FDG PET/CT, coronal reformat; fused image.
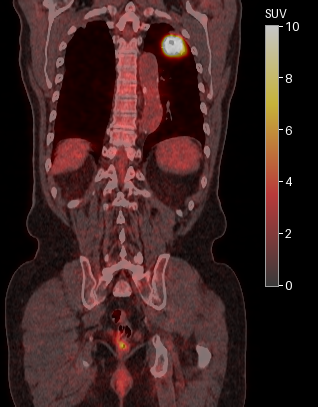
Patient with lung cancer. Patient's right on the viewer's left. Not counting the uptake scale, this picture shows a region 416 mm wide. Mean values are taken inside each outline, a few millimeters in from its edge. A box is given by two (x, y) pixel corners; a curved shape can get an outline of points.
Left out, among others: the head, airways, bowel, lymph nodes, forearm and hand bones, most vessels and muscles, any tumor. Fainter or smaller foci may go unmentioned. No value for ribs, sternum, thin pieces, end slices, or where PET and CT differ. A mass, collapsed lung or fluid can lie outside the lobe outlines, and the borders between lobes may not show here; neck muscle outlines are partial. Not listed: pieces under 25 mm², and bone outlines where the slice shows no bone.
The plane lies in the back part of the trunk.
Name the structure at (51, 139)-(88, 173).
Liver, SUVmean 2.6.
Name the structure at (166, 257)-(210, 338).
Left gluteus medius, SUVmean 0.9.
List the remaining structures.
Left ilium: (150, 253)-(168, 308); SUVmean 1.4
Spleen: (156, 137)-(200, 173); SUVmean 2.3, similar to the liver
Right ischium: (82, 362)-(88, 367)
Right gluteus maximus: (24, 278)-(91, 406); SUVmean 0.7
Right lower lobe: (54, 60)-(114, 157); SUVmean 0.7, well below the liver
Left ribs: (155, 9)-(168, 18) and (141, 23)-(148, 29) and (182, 30)-(188, 38) and (137, 36)-(141, 44) and (190, 47)-(196, 55) and (197, 64)-(201, 72) and (198, 84)-(203, 93) and (200, 103)-(205, 113) and (203, 124)-(208, 134) and (204, 146)-(208, 157) and (135, 150)-(139, 157) and (135, 171)-(143, 179) and (201, 176)-(205, 187) and (189, 201)-(192, 209) and (176, 210)-(181, 215)
Left upper lobe: outline (159, 23) (166, 24) (166, 27) (163, 28) (163, 31) (160, 30) (161, 37) (155, 35) (154, 31) (153, 40) (162, 57) (170, 62) (181, 62) (186, 59) (189, 53) (196, 72) (177, 65) (171, 65) (166, 61) (157, 59) (155, 53) (143, 50) (150, 26); SUVmean 0.9, well below the liver
Right gluteus medius: (63, 259)-(81, 301); SUVmean 0.9
Left lower lobe: (143, 60)-(203, 155); SUVmean 0.8, well below the liver
Left femur: (197, 345)-(210, 367); SUVmean 0.4
Left deep back muscles: (127, 201)-(163, 260) and (135, 0)-(150, 12); SUVmean 0.9
Left scapula: outline (186, 0) (188, 0) (188, 3) (190, 4) (192, 9) (200, 9) (201, 11) (204, 11) (205, 13) (208, 46) (210, 51) (210, 76) (211, 78) (209, 76) (209, 71) (208, 70) (209, 67) (209, 51) (206, 40) (206, 34) (202, 24) (200, 22) (198, 22) (197, 19) (188, 12) (186, 8) and (208, 81)-(211, 98); SUVmean 1.1
Right deep back muscles: (74, 201)-(116, 269) and (109, 0)-(124, 12); SUVmean 0.9
Left gluteus maximus: outline (214, 300) (220, 306) (222, 320) (224, 321) (224, 352) (222, 353) (222, 368) (217, 377) (217, 387) (212, 406) (180, 406) (180, 394) (190, 384) (196, 383) (199, 379) (211, 373) (215, 367) (216, 353) (211, 344) (202, 340) (204, 338) (204, 324) (211, 318) (211, 308); SUVmean 0.7
Aorta: (139, 53)-(161, 134); SUVmean 2.1, below the liver
Right upper lobe: (65, 21)-(114, 68); SUVmean 0.6, well below the liver
Vertebrae (parts of 17 levels): (125, 2)-(134, 12) and (108, 6)-(116, 16) and (143, 8)-(152, 16) and (119, 13)-(138, 22) and (117, 23)-(124, 29) and (132, 23)-(138, 31) and (117, 38)-(137, 53) and (117, 54)-(136, 68) and (117, 68)-(135, 82) and (115, 83)-(135, 97) and (113, 99)-(135, 112) and (110, 114)-(135, 128) and (110, 129)-(135, 145) and (108, 146)-(116, 157) and (125, 148)-(134, 158) and (105, 165)-(116, 187) and (125, 167)-(134, 179) and (103, 180)-(109, 194) and (126, 182)-(127, 187) and (129, 182)-(149, 196) and (113, 191)-(130, 205) and (103, 203)-(107, 209) and (132, 203)-(136, 209) and (117, 210)-(124, 222) and (119, 229)-(124, 243) and (120, 246)-(125, 258) and (134, 253)-(139, 262) and (138, 253)-(142, 262) and (105, 259)-(140, 273); SUVmean 2.6
Left hip bone: (150, 334)-(166, 376); SUVmean 1.2
Sacrum: (132, 270)-(152, 303) and (94, 274)-(111, 303) and (113, 281)-(130, 295); SUVmean 1.6
Right ribs: (84, 8)-(105, 18) and (107, 21)-(113, 27) and (68, 26)-(74, 33) and (112, 36)-(117, 44) and (59, 43)-(65, 50) and (115, 51)-(116, 55) and (56, 58)-(62, 67) and (56, 75)-(62, 83) and (52, 92)-(58, 102) and (49, 111)-(55, 121) and (107, 129)-(108, 134) and (47, 133)-(53, 143) and (102, 146)-(107, 157) and (45, 158)-(50, 170) and (95, 171)-(104, 181) and (51, 188)-(55, 196) and (68, 201)-(78, 207)
Right ilium: (80, 255)-(95, 308); SUVmean 1.4
Right scapula: outline (44, 0) (72, 0) (69, 7) (63, 8) (50, 24) (45, 51) (45, 72) (50, 87) (47, 85) (44, 70) (45, 45) (48, 33) (48, 9) (43, 5); SUVmean 1.0
A focus of increased uptake lies in the left lung field, in or next to the left upper lobe, at (161, 34)-(186, 57); peak above SUV 10, the top of the scale.
There is increased uptake at (117, 339)-(125, 348) (peak SUV 6.9 in this picture).